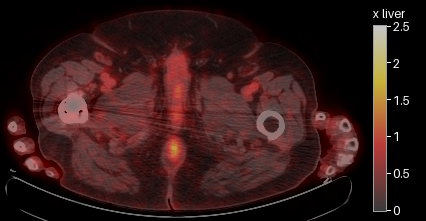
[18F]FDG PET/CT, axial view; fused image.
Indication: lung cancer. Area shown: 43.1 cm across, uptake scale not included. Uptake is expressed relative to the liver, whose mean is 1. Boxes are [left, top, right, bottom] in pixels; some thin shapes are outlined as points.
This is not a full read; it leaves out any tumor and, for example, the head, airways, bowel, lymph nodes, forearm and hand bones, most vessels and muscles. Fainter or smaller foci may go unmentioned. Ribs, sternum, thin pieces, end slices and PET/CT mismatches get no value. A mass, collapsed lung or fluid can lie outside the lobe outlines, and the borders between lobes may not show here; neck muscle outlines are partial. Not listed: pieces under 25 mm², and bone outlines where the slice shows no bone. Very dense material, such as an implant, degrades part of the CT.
Level of the upper thighs, below the pelvic bones.
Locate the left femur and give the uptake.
At [256, 110, 284, 140]; mean uptake 0.2 times the liver's.
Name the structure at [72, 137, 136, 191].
Right gluteus maximus, mean uptake 0.3 times the liver's.
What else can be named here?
Right femur: [58, 95, 88, 123]; mean uptake 0.3 times the liver's
Left gluteus maximus: [204, 149, 285, 194]; mean uptake 0.2 times the liver's